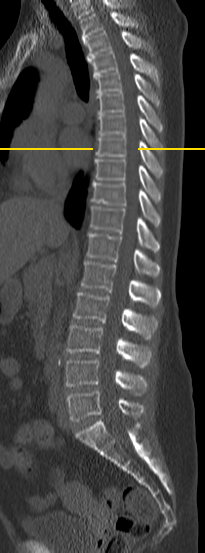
The yellow line on this side view shows where the following axial slice lies.
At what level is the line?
The slice is at T8.
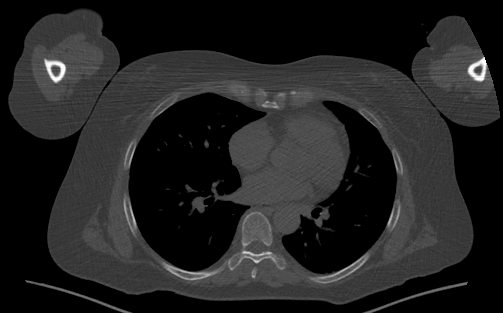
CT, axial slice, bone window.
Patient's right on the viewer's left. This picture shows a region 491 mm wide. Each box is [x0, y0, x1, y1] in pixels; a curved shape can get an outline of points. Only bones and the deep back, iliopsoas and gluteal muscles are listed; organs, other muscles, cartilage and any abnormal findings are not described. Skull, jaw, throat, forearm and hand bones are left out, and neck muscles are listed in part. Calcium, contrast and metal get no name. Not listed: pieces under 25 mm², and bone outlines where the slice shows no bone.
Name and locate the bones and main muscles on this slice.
[{"structure": "part of T7", "location": "[251, 269, 256, 276]"}, {"structure": "T8 vertebra", "location": "[242, 212, 271, 245] and [228, 251, 284, 268]"}, {"structure": "left 5th rib", "location": "[359, 109, 379, 125]"}, {"structure": "left 6th rib", "location": "[392, 149, 402, 173]"}, {"structure": "left 7th rib", "location": "[388, 198, 401, 230]"}, {"structure": "left 8th rib", "location": "outline 366,252 370,254 358,268 336,281 319,282 311,279 336,274 355,263"}, {"structure": "right 5th rib", "location": "[152, 97, 176, 114]"}, {"structure": "right 6th rib", "location": "[125, 138, 136, 167]"}, {"structure": "right 7th rib", "location": "[123, 194, 134, 234]"}, {"structure": "right 8th rib", "location": "outline 227,261 221,270 199,279 185,279 177,276 166,270 160,262 183,271 205,272 217,269"}, {"structure": "sternum", "location": "[258, 92, 281, 107]"}, {"structure": "left humerus", "location": "[467, 57, 486, 82]"}, {"structure": "right humerus", "location": "[44, 58, 66, 83]"}, {"structure": "left deep back muscles", "location": "[260, 262, 298, 284]"}, {"structure": "right deep back muscles", "location": "[219, 262, 250, 281]"}]